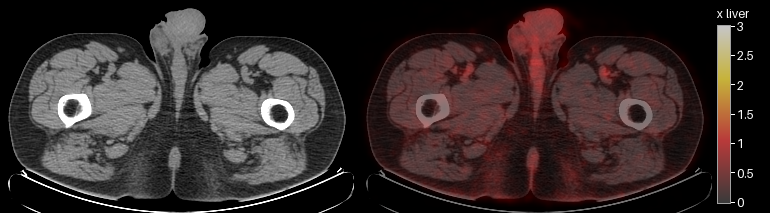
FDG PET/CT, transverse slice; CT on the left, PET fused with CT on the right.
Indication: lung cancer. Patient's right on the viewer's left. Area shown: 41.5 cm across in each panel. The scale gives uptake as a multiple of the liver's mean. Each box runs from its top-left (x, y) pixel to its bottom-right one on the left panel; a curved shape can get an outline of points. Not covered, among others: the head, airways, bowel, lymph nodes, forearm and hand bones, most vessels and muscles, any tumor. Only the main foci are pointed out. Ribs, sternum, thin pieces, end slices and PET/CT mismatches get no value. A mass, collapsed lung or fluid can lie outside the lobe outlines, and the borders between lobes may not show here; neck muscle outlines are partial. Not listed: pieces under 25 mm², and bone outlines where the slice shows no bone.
Level of the upper thighs, below the pelvic bones.
| Structure | Location | Uptake |
|---|---|---|
| left gluteus maximus | (244, 139) to (302, 181) | about 0.2 x liver |
| right gluteus maximus | (49, 136) to (109, 178) | about 0.2 x liver |
| left femur | (261, 98) to (294, 129) | about 0.1 x liver |
| right femur | (57, 93) to (91, 126) | about 0.2 x liver |